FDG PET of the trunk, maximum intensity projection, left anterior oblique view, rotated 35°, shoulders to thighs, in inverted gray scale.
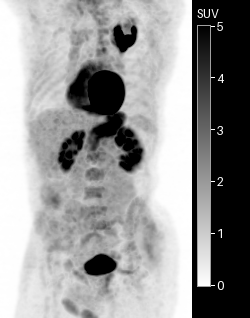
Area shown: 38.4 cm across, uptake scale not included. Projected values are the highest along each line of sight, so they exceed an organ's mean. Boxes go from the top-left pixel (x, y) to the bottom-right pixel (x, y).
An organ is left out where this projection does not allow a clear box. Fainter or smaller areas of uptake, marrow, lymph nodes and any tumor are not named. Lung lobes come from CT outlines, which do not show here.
Organs that stand out:
Heart: (63, 59) to (125, 119); peak above SUV 5, the top of the scale
Liver: (31, 104) to (112, 186); projected value about SUV 1.9
Spleen: (120, 112) to (155, 137); projected value about SUV 1.5
Left kidney: (108, 124) to (146, 179); peak above SUV 5, the top of the scale
Right kidney: (53, 125) to (89, 179); peak above SUV 5, the top of the scale
Urinary bladder: (72, 253) to (119, 281); peak above SUV 5, the top of the scale
Increased uptake in the chest, left of the midline covers (110, 17) to (137, 54) (peak above SUV 5, the top of the scale). Focal uptake in the chest, left of the midline, at (101, 46) to (106, 53): peak SUV 3.9 in this picture. A focus of increased uptake lies in the lower neck, near the midline, at (85, 0) to (96, 7); peak SUV 3.2 in this picture.